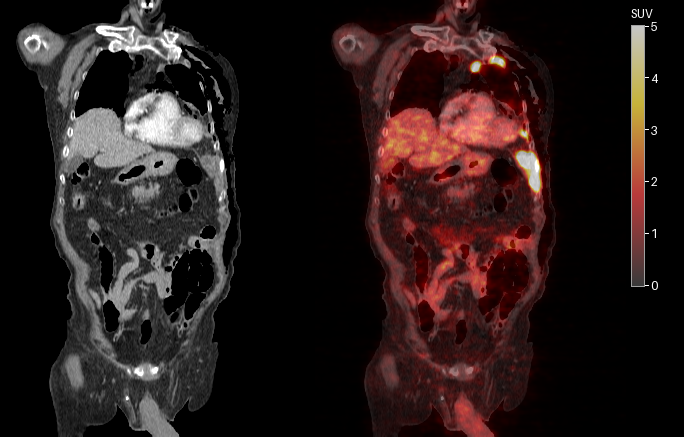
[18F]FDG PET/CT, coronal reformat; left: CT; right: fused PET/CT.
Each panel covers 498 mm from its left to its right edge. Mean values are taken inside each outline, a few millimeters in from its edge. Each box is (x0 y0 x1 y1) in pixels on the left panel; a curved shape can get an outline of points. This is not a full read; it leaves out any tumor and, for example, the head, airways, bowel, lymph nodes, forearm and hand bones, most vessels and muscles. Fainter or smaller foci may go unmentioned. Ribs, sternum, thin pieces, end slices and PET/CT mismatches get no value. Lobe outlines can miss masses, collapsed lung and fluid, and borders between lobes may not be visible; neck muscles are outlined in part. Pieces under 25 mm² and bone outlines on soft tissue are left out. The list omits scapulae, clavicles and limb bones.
The plane lies in the front part of the trunk.
Outlined structures:
- Gallbladder: (65 156 81 173); SUVmean 2.1
- Liver: (68 109 153 168); SUVmean 2.0
- Right middle lobe: (75 94 123 115); SUVmean 0.4
- Left upper lobe: (166 66 206 113); SUVmean 0.6
- Right upper lobe: (80 51 134 95); SUVmean 0.4
- Pancreas: (133 184 158 202); SUVmean 1.1
- Stomach: (115 152 177 185); SUVmean 1.4
- Myocardium: (173 114 203 143); SUVmean 1.6
- Right atrium: (123 103 138 134); SUVmean 1.1
- Left ventricle: (184 122 197 138); SUVmean 1.5
- Right ventricle: (135 96 188 147); SUVmean 1.6
- Portal and splenic vein: (100 148 103 151)
- Left hip bone: (152 366 156 372)
- Right hip bone: (134 368 142 374)
- Sternum: (130 38 171 57)
- Right ribs: (109 39 121 52) and (82 73 86 78) and (74 92 78 98) and (70 111 74 119) and (68 128 71 136) and (63 146 67 157) and (60 174 64 183) and (60 199 63 203)
- Left ribs: (199 83 202 91) and (208 101 210 112) and (211 124 212 132) and (214 141 218 149) and (220 159 223 172) and (219 193 224 200)
An area of increased uptake lies in the lower chest or upper abdomen, left of the midline, covering (201 152 224 190); peak above SUV 5, the top of the scale. There is a focus of increased uptake in the chest, left of the midline, next to the left upper lobe (peak above SUV 5, the top of the scale), at (155 62 165 72). There is a focus of increased uptake in the chest, left of the midline, next to the left upper lobe (peak above SUV 5, the top of the scale), at (174 56 189 67).